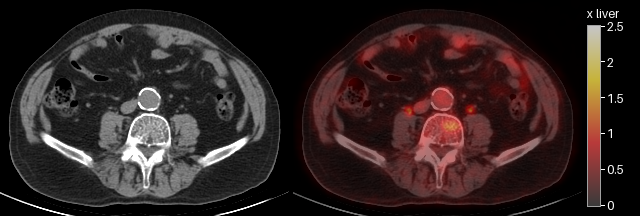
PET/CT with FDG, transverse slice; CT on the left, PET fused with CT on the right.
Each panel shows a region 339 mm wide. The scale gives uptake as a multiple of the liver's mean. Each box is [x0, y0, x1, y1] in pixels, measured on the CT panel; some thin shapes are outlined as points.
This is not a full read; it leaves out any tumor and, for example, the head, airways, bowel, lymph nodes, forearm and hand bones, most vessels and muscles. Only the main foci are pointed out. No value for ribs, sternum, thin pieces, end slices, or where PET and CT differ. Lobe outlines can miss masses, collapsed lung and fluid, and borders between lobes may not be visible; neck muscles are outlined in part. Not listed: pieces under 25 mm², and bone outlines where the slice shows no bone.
Lower abdomen, at the iliac crests.
Aorta, [138, 88, 160, 108], about 0.8 x liver. IVC: [121, 99, 135, 112]. Left paraspinal muscles, [152, 164, 196, 195], about 0.3 x liver. The right paraspinal muscles are at [95, 160, 140, 194], about 0.3 x liver. Left psoas muscle [173, 115, 197, 147]: about 0.4 x liver. Right psoas muscle [101, 113, 121, 146]: about 0.3 x liver. Left iliac bone at outline 244,138 246,142 228,156 208,165 200,162 212,151. Right iliac bone at outline 44,134 81,151 91,159 90,165 71,158 47,144 43,139. Vertebrae (parts of two levels) [126, 114, 169, 187] and [122, 149, 134, 160]: about 0.8 x liver.